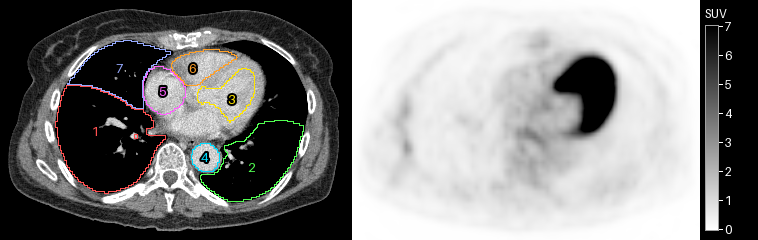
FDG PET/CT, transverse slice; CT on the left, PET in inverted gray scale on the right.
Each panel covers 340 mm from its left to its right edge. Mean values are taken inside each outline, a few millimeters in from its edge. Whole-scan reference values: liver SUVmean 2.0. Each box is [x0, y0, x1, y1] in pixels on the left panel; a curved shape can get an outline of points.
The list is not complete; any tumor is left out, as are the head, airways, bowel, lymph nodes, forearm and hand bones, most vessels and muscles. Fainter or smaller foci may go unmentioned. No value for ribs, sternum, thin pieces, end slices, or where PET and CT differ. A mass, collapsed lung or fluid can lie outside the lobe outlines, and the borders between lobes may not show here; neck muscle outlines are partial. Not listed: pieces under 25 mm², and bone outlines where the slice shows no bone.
Chest.
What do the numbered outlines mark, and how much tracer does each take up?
1: right lower lobe, SUVmean 0.7, well below the liver
2: left lower lobe, SUVmean 0.8, below the liver
3: left ventricle, above SUV 7, the top of the scale
4: aorta, SUVmean 1.9, similar to the liver
5: right atrium, SUVmean 1.5, below the liver
6: right ventricle, SUVmean 2.0, similar to the liver
7: right middle lobe, SUVmean 0.4, well below the liver
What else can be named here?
Left upper lobe: [226, 41, 307, 124]; SUVmean 0.5, well below the liver
Myocardium: outline 238,57 254,58 262,66 267,87 256,114 246,124 231,127 229,123 246,110 254,97 254,72 250,68 238,68 220,87 206,87 201,83; above SUV 7, the top of the scale
Left atrium: [167, 103, 228, 134]; SUVmean 2.1, similar to the liver
Left deep back muscles: [174, 192, 213, 213]; SUVmean 0.8
Right deep back muscles: [131, 191, 165, 213]; SUVmean 0.9
Right scapula: [37, 160, 55, 179]
Sternum: [173, 33, 200, 48]
Vertebrae (parts of two levels): [140, 143, 199, 197] and [166, 194, 173, 210]; SUVmean 2.1
Right ribs: [69, 46, 96, 74] and [50, 89, 59, 108] and [46, 121, 53, 140] and [58, 160, 74, 185] and [101, 182, 144, 202]
Left ribs: [261, 40, 293, 62] and [308, 89, 314, 111] and [300, 132, 308, 154] and [264, 171, 291, 201] and [189, 172, 228, 205]